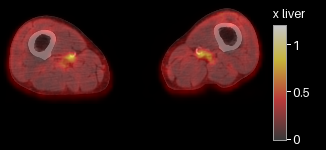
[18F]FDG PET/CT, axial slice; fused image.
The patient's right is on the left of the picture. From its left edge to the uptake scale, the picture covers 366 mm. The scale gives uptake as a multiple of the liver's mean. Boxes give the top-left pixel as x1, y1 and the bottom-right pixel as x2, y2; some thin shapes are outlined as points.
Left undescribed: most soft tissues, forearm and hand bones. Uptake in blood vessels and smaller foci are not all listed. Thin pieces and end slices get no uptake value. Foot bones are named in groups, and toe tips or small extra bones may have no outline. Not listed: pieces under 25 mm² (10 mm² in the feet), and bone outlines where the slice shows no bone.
Thigh level.
Left femur x1=214 y1=23 x2=241 y2=51: about 0.1 x liver. Right femur x1=28 y1=30 x2=55 y2=59: about 0.1 x liver.